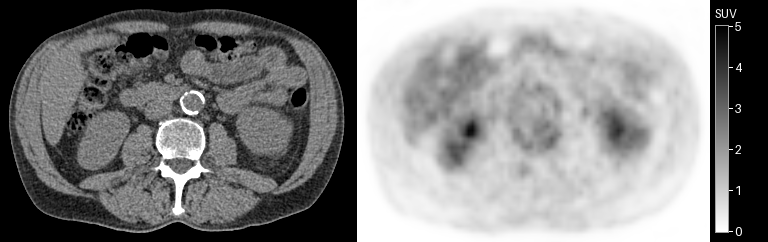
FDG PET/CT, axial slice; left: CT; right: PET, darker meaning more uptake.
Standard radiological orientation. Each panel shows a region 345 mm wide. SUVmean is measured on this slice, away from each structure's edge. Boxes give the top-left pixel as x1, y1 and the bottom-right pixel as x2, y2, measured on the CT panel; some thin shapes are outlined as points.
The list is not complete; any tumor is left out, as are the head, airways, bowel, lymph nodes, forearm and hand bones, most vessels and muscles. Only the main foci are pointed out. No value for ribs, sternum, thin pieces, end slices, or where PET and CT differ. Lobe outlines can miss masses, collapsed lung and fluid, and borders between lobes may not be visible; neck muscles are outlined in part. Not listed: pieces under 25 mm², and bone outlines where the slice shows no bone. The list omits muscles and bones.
The slice passes through the abdomen.
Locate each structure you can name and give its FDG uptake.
| Structure | Location | Uptake |
|---|---|---|
| left kidney | x1=236 y1=106 x2=292 y2=153 | SUVmean about 2.8, above the liver |
| right kidney | x1=78 y1=111 x2=129 y2=168 | SUVmean about 2.9, above the liver |
| liver | outline 102,34 115,35 117,41 81,52 83,84 66,117 60,139 50,144 42,128 39,87 42,74 53,55 64,46 90,35 | SUVmean about 1.9 |
| pancreas | x1=142 y1=82 x2=158 y2=88 | - |
| aorta | x1=179 y1=91 x2=203 y2=113 | SUVmean about 1.8, similar to the liver |
| inferior vena cava | x1=146 y1=100 x2=171 y2=118 | SUVmean about 1.9, similar to the liver |
On PET there is increased uptake at x1=109 y1=123 x2=118 y2=136, in or next to the right kidney (peak SUV 4.8 in this picture).